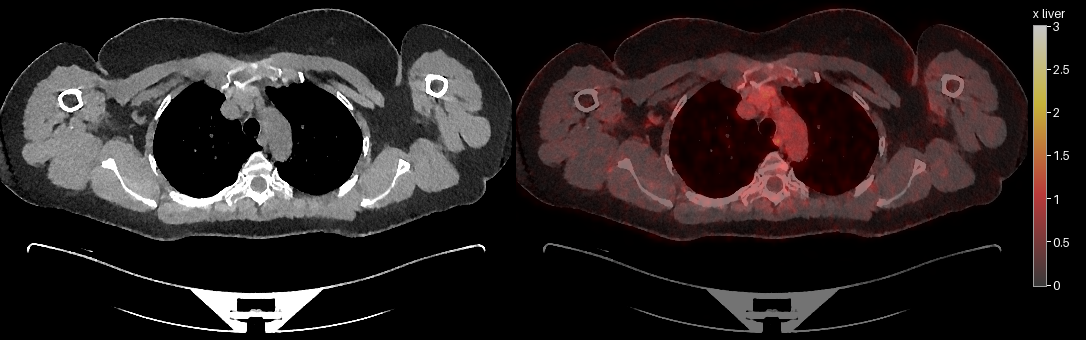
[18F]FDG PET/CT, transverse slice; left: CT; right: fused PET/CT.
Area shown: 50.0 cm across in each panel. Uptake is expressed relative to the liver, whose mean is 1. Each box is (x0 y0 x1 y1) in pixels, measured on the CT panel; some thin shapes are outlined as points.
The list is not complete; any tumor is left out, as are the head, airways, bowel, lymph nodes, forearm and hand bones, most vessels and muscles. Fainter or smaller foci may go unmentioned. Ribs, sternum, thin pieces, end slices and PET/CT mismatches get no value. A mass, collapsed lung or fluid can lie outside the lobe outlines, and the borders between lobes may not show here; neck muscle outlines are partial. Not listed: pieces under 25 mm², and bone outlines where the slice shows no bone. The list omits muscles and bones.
Thoracic level.
| Structure | Location | Uptake |
|---|---|---|
| left lower lobe | (305 192 323 195) | - |
| left upper lobe | (265 80 363 192) | mean uptake 0.2 times the liver's |
| right upper lobe | (152 80 260 198) | mean uptake 0.2 times the liver's |
| aorta | (261 107 292 162) | mean uptake 0.8 times the liver's |